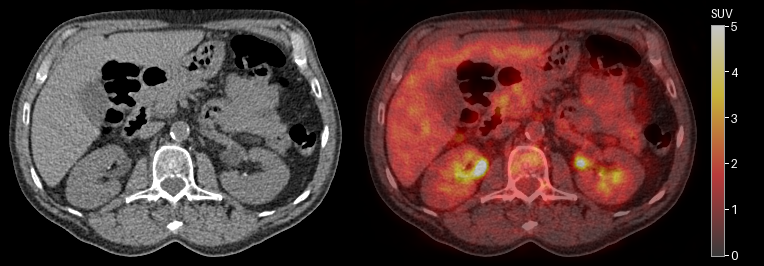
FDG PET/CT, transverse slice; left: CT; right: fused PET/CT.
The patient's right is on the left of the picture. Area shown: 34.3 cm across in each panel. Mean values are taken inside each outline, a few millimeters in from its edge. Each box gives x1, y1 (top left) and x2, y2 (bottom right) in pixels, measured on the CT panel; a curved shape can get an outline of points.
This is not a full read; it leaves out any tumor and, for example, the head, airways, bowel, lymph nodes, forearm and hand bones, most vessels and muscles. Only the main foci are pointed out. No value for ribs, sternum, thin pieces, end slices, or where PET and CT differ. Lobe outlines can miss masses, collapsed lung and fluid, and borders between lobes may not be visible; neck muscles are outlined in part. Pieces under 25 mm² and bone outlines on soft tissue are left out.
The slice passes through the abdomen.
[{"structure": "gallbladder", "location": "x1=79 y1=82 x2=107 y2=124", "uptake": "SUVmean 1.1"}, {"structure": "left kidney", "location": "x1=220 y1=148 x2=289 y2=204", "uptake": "SUVmean 1.8"}, {"structure": "right kidney", "location": "x1=65 y1=145 x2=122 y2=207", "uptake": "SUVmean 1.8"}, {"structure": "liver", "location": "outline 165,31 201,31 202,37 195,47 167,64 137,65 116,59 106,62 98,81 86,82 78,97 82,111 96,125 99,134 55,185 46,184 32,156 32,111 46,80 63,55 89,34 107,38 123,32", "uptake": "SUVmean 1.8"}, {"structure": "pancreas", "location": "x1=145 y1=82 x2=195 y2=117", "uptake": "SUVmean 1.9"}, {"structure": "stomach", "location": "x1=143 y1=40 x2=224 y2=87", "uptake": "SUVmean 1.1"}, {"structure": "aorta", "location": "x1=171 y1=122 x2=188 y2=139", "uptake": "SUVmean 1.4"}, {"structure": "inferior vena cava", "location": "x1=140 y1=122 x2=161 y2=137"}, {"structure": "left deep back muscles", "location": "x1=183 y1=202 x2=250 y2=242", "uptake": "SUVmean 0.7"}, {"structure": "right deep back muscles", "location": "x1=92 y1=203 x2=168 y2=242", "uptake": "SUVmean 0.8"}, {"structure": "left psoas", "location": "x1=196 y1=154 x2=216 y2=187", "uptake": "SUVmean 1.0"}, {"structure": "right psoas", "location": "x1=129 y1=158 x2=145 y2=188", "uptake": "SUVmean 1.0"}, {"structure": "vertebrae (parts of two levels)", "location": "outline 161,147 185,150 193,167 194,184 222,198 189,199 183,195 170,201 162,196 156,199 141,196 126,201 152,186 152,163 and x1=167 y1=222 x2=180 y2=229", "uptake": "SUVmean 2.0"}, {"structure": "right ribs", "location": "x1=37 y1=72 x2=45 y2=81 and x1=23 y1=103 x2=28 y2=122 and x1=31 y1=168 x2=41 y2=187 and x1=68 y1=208 x2=81 y2=214"}, {"structure": "left ribs", "location": "x1=296 y1=57 x2=304 y2=64 and x1=311 y1=78 x2=319 y2=96 and x1=322 y1=126 x2=327 y2=145 and x1=294 y1=189 x2=309 y2=202 and x1=260 y1=211 x2=275 y2=214"}]
Increased uptake in or close to the left kidney lies at x1=221 y1=159 x2=229 y2=167; peak above SUV 5, the top of the scale. Increased uptake in or close to the right kidney lies at x1=117 y1=160 x2=131 y2=176; peak above SUV 5, the top of the scale.